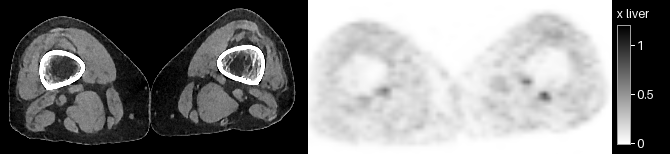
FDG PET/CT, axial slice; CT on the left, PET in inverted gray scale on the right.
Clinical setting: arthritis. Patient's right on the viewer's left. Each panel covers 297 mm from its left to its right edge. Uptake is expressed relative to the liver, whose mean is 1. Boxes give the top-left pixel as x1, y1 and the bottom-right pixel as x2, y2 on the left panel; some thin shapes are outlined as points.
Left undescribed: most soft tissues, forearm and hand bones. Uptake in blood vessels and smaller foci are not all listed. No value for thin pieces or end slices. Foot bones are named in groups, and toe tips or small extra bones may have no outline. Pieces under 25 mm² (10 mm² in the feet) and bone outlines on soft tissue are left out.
Thigh level.
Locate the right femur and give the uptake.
At x1=38 y1=48 x2=85 y2=89; mean uptake 0.1 times the liver's.
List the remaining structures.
Left femur: x1=216 y1=44 x2=264 y2=84; mean uptake 0.1 times the liver's